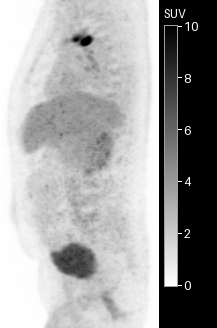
FDG PET maximum intensity projection (MIP), seen from the left side, from the shoulders to the upper thighs; darker means more uptake.
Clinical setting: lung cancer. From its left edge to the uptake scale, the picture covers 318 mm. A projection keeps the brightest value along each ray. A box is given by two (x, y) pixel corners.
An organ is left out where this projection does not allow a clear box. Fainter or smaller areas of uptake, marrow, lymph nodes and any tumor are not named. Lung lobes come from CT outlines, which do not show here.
The liver is at (15, 89)-(124, 172), projected value about SUV 3.7. Urinary bladder, (50, 242)-(97, 280), peak SUV 8.3 in this picture. Kidney region, (75, 129)-(115, 180), peak SUV 6.3 in this picture.
Focal uptake at the level of the chest, at (69, 30)-(94, 47): peak above SUV 10, the top of the scale.